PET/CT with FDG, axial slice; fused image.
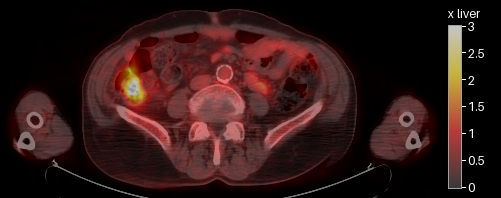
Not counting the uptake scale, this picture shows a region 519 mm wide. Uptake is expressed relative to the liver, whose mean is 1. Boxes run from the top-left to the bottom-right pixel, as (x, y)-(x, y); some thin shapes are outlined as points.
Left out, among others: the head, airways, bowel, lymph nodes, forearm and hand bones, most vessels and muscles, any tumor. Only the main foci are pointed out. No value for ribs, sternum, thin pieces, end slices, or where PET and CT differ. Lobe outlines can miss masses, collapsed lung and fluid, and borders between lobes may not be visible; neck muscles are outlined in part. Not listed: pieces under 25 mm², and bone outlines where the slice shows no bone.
Lower abdomen, at the iliac crests.
The aorta is at (216, 65)-(232, 81), mean uptake 0.9 times the liver's. The inferior vena cava is at (190, 75)-(211, 88). The left deep back muscles are at (224, 142)-(264, 177), mean uptake 0.3 times the liver's. Right deep back muscles (170, 140)-(211, 176): mean uptake 0.3 times the liver's. Right gluteus medius: (140, 130)-(147, 136). Left psoas (249, 93)-(266, 114): mean uptake 0.3 times the liver's. The right psoas is at (167, 89)-(187, 116), mean uptake 0.5 times the liver's. Left ilium outline (320, 101) (321, 107) (313, 117) (287, 132) (270, 148) (265, 146) (265, 138) (271, 130): mean uptake 0.7 times the liver's. Right ilium, outline (116, 106) (124, 107) (160, 125) (169, 138) (168, 148) (164, 149) (151, 134) (124, 119), mean uptake 0.9 times the liver's. Vertebrae (parts of two levels) at (190, 84)-(241, 111) and (189, 122)-(205, 140) and (227, 122)-(243, 140) and (224, 128)-(237, 139) and (197, 129)-(208, 139) and (214, 140)-(219, 164).
There is increased uptake outside the named organs at (126, 77)-(141, 98) (peak over 3 x liver, where the scale ends).